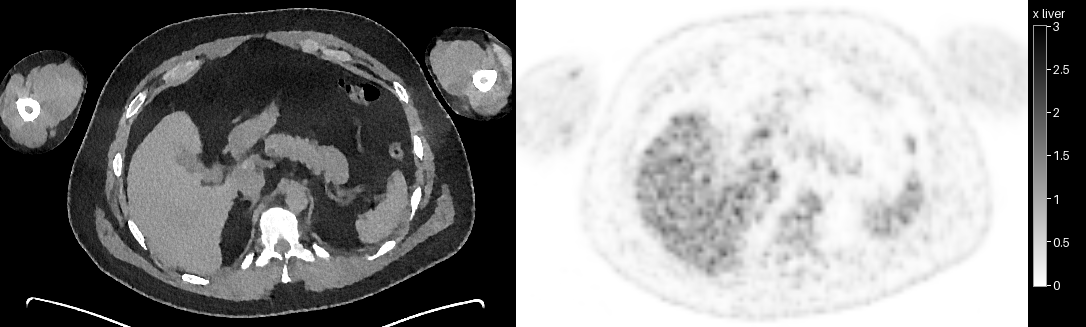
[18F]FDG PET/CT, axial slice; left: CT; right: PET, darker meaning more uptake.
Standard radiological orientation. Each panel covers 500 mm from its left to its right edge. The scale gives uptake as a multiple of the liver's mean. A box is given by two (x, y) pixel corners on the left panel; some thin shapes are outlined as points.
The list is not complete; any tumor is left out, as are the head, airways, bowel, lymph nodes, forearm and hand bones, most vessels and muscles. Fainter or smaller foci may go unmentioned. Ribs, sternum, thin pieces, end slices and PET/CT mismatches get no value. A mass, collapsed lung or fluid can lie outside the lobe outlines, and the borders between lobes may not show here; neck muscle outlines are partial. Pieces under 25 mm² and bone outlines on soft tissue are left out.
The slice passes through the abdomen.
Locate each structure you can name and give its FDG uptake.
| Structure | Location | Uptake |
|---|---|---|
| right adrenal gland | (241, 196)-(258, 207) | - |
| gallbladder | (197, 164)-(212, 178) | - |
| liver | (127, 111)-(262, 275) | here 1.0 times the whole liver's mean |
| pancreas | (265, 133)-(347, 184) | mean uptake 0.4 times the liver's |
| spleen | (356, 171)-(407, 242) | mean uptake 0.8 times the liver's |
| stomach | (232, 104)-(277, 144) | mean uptake 0.8 times the liver's |
| aorta | (285, 187)-(307, 210) | mean uptake 0.9 times the liver's |
| inferior vena cava | (239, 176)-(264, 196) | - |
| portal and splenic vein | (232, 159)-(254, 173) and (335, 187)-(355, 198) | - |
| left deep back muscles | (291, 260)-(362, 287) | mean uptake 0.2 times the liver's |
| right deep back muscles | (215, 262)-(280, 296) | mean uptake 0.2 times the liver's |
| left humerus | (473, 68)-(496, 90) | mean uptake 0.3 times the liver's |
| right humerus | (17, 98)-(40, 120) | mean uptake 0.2 times the liver's |
| vertebrae (parts of two levels) | (255, 208)-(314, 265) and (282, 270)-(287, 282) | mean uptake 0.7 times the liver's |
| right ribs | (126, 92)-(145, 116) and (114, 152)-(120, 174) and (127, 220)-(145, 248) and (241, 253)-(254, 268) and (181, 274)-(207, 284) | - |
| left ribs | (394, 82)-(407, 102) and (414, 135)-(422, 157) and (411, 188)-(420, 217) and (369, 240)-(394, 259) and (312, 246)-(328, 257) | - |